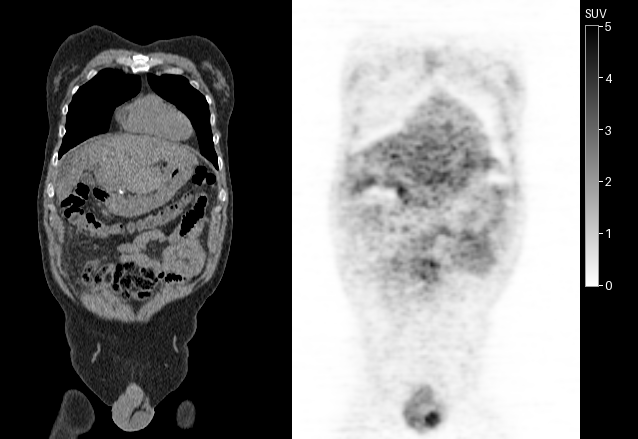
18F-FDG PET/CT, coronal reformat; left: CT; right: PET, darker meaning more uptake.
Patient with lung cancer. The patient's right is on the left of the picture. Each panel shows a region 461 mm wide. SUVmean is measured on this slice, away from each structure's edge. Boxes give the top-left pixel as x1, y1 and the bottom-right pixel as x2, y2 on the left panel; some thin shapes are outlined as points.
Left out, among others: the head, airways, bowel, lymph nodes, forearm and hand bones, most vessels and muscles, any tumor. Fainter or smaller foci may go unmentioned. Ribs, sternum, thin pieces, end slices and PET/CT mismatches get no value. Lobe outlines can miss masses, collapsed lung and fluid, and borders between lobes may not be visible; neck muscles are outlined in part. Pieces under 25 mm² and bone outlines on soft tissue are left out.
The plane lies in the front part of the trunk.
[{"structure": "gallbladder", "location": "x1=79 y1=171 x2=94 y2=183", "uptake": "mean SUV 1.9"}, {"structure": "liver", "location": "x1=56 y1=135 x2=189 y2=200", "uptake": "mean SUV 2.4"}, {"structure": "middle lobe of the right lung", "location": "x1=59 y1=96 x2=132 y2=155", "uptake": "mean SUV 0.4"}, {"structure": "upper lobe of the left lung", "location": "outline 148,75 153,77 163,77 164,75 181,77 202,96 207,105 211,140 216,154 216,166 201,153 201,146 198,143 198,137 189,116 169,100 157,95 149,85", "uptake": "mean SUV 0.3"}, {"structure": "upper lobe of the right lung", "location": "x1=72 y1=69 x2=139 y2=102", "uptake": "mean SUV 0.4"}, {"structure": "stomach with its contents", "location": "outline 190,154 195,159 192,172 167,202 161,203 139,215 117,215 107,207 105,203 109,204 111,197 130,199 137,195 155,193 162,181 162,174 168,161 184,158", "uptake": "mean SUV 2.0; in or next to it: SUV up to 4.1 here"}, {"structure": "heart muscle", "location": "x1=164 y1=111 x2=193 y2=140", "uptake": "mean SUV 1.6"}, {"structure": "left ventricle", "location": "x1=173 y1=118 x2=188 y2=136", "uptake": "mean SUV 1.3"}, {"structure": "right ventricle", "location": "x1=123 y1=94 x2=176 y2=140", "uptake": "mean SUV 1.7"}, {"structure": "sternum", "location": "x1=131 y1=54 x2=149 y2=72"}, {"structure": "right ribs", "location": "x1=88 y1=71 x2=94 y2=78 and x1=73 y1=86 x2=77 y2=93 and x1=62 y1=105 x2=67 y2=113 and x1=60 y1=128 x2=64 y2=136 and x1=53 y1=152 x2=57 y2=164 and x1=48 y1=184 x2=52 y2=190"}, {"structure": "left ribs", "location": "x1=193 y1=81 x2=197 y2=87 and x1=205 y1=96 x2=210 y2=104 and x1=210 y1=114 x2=213 y2=125 and x1=213 y1=135 x2=217 y2=142 and x1=217 y1=158 x2=221 y2=168 and x1=220 y1=189 x2=224 y2=200"}]
A focus of increased uptake lies in the region below the hip bones, left of the midline, at x1=134 y1=413 x2=143 y2=423; SUV up to 4.5 here.